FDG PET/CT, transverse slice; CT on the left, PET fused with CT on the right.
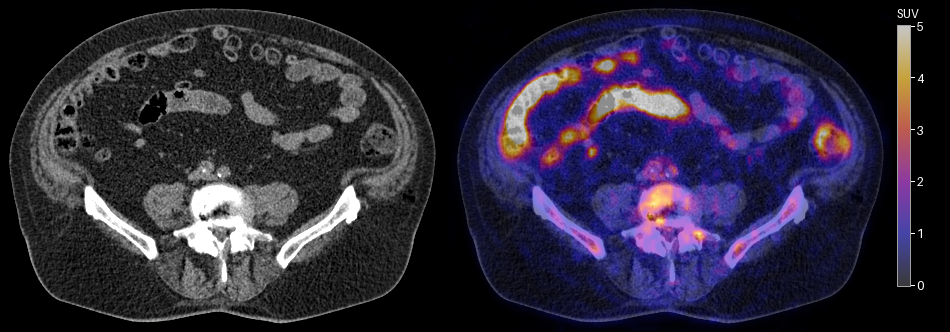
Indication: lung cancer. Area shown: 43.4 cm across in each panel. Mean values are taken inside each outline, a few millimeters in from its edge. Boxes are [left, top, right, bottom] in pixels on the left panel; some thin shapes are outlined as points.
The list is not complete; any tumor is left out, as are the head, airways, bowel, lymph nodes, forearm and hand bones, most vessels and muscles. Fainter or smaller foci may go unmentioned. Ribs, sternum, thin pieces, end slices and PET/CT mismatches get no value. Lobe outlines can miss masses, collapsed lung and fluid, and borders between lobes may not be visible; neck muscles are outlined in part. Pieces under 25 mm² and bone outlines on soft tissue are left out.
Lower abdomen, at the iliac crests.
Left common iliac artery: [218, 166, 231, 177]. Right common iliac artery at [198, 161, 214, 173]. Left common iliac vein: [202, 174, 215, 180]. Right common iliac vein: [189, 171, 201, 182]. Left deep back muscles [229, 255, 274, 297]: SUVmean 0.8. The right deep back muscles are at [159, 249, 215, 296], SUVmean 0.7. Left gluteus medius outline 339,224 346,229 342,239 314,259 296,262 296,255 301,249: SUVmean 0.6. Right gluteus medius at outline 99,223 131,241 140,253 132,256 119,250 96,230 96,224. Left psoas [252, 183, 294, 222]: SUVmean 1.1. The right psoas is at [146, 184, 185, 225], SUVmean 1.0. The left ilium is at outline 349,184 360,206 355,219 349,222 343,219 331,230 304,243 282,268 276,260 282,246 322,221, SUVmean 1.8. Right ilium outline 85,186 91,186 119,220 154,240 157,251 154,259 149,259 134,242 108,223 85,211: SUVmean 1.7. The vertebrae (parts of two levels) are at [192, 186, 237, 216] and [173, 217, 271, 248] and [196, 240, 215, 254] and [232, 241, 245, 251] and [222, 263, 226, 280], SUVmean 2.2.
Further areas of uptake in the abdomen or pelvis: [56, 69, 128, 151], [145, 87, 238, 119], [149, 60, 165, 70], [368, 128, 380, 148] and [142, 149, 145, 155]; brightest of these: peak above SUV 5, the top of the scale.